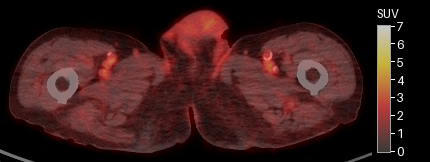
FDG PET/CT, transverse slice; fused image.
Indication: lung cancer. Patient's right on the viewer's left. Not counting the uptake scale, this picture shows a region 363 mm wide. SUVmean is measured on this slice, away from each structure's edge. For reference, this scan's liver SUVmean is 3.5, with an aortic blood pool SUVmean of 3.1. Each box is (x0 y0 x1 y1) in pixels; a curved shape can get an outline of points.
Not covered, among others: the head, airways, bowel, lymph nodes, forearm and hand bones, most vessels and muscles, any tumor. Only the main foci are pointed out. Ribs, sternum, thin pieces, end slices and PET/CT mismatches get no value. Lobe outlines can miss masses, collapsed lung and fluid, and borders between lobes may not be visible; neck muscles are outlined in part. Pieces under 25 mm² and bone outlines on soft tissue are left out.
Upper thighs.
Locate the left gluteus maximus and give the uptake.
At (279 104 323 129); SUVmean 1.1.
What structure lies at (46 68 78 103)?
Right femur, SUVmean 0.6.
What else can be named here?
Right gluteus maximus: (66 107 129 140); SUVmean 1.2
Left femur: (297 59 328 94); SUVmean 0.6